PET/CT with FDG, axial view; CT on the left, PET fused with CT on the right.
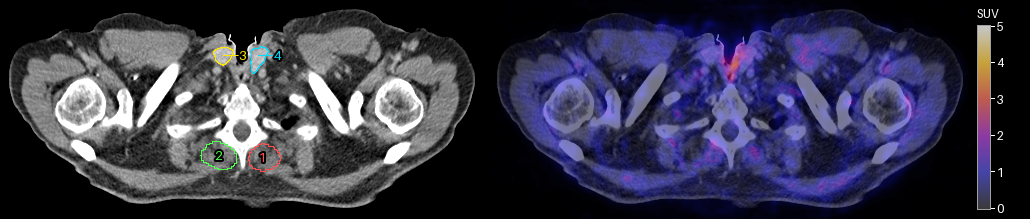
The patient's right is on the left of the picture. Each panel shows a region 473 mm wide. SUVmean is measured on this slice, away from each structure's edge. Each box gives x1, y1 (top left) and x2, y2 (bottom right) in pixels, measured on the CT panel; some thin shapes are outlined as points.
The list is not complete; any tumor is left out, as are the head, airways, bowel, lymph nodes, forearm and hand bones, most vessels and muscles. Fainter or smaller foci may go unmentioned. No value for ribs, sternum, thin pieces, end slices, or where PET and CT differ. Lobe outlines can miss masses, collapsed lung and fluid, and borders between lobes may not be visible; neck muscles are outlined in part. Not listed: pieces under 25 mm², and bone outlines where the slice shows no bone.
The slice passes through the thoracic inlet.
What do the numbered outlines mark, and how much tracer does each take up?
1: left deep back muscles, SUVmean about 1.1
2: right deep back muscles, SUVmean about 1.0
3: right thyroid lobe, SUVmean about 1.1
4: left thyroid lobe, SUVmean about 1.5
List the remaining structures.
Left upper lobe: x1=283 y1=119 x2=293 y2=126
Left clavicle: outline 308,69 321,78 336,100 347,131 338,129 328,117 308,81; SUVmean about 0.4
Right clavicle: outline 174,61 179,63 177,75 154,109 139,124 149,92; SUVmean about 0.4
Left humerus: x1=375 y1=78 x2=422 y2=133; SUVmean about 0.4
Right humerus: x1=56 y1=78 x2=105 y2=133; SUVmean about 0.5
Left scapula: x1=346 y1=93 x2=384 y2=133 and x1=384 y1=143 x2=408 y2=163; SUVmean about 0.6
Right scapula: x1=93 y1=92 x2=133 y2=130 and x1=72 y1=140 x2=95 y2=160; SUVmean about 0.8
Vertebrae (parts of three levels): x1=235 y1=86 x2=248 y2=93 and x1=224 y1=92 x2=258 y2=119 and outline 230,120 234,120 232,136 239,143 243,143 252,131 249,120 254,120 268,135 249,147 243,165 235,149 215,137 215,132 222,131; SUVmean about 0.6
Right ribs: x1=177 y1=93 x2=191 y2=103 and x1=197 y1=118 x2=221 y2=129 and x1=168 y1=126 x2=191 y2=137
Left ribs: x1=289 y1=95 x2=305 y2=106 and x1=262 y1=118 x2=278 y2=127 and x1=297 y1=127 x2=316 y2=138